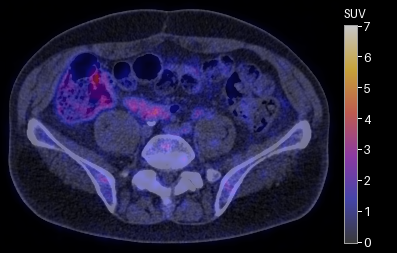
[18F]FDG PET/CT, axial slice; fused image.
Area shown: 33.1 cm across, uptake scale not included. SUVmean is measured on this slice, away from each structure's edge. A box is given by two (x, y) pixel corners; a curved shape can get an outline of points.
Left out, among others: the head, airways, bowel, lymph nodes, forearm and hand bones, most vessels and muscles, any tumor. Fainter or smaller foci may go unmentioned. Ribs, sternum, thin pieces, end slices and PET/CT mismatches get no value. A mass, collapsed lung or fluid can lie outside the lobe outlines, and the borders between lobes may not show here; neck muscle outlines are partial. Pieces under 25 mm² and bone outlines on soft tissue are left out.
Pelvis.
Outlined structures:
Left iliac artery: (181, 123)-(192, 133)
Right iliac artery: (144, 114)-(157, 125)
Left iliac vein: (164, 123)-(185, 134)
Right iliac vein: (140, 124)-(151, 137)
Left deep back muscles: (175, 194)-(211, 222); SUVmean about 0.6
Right deep back muscles: (121, 191)-(162, 222); SUVmean about 0.6
Left gluteus medius: (236, 150)-(299, 197); SUVmean about 0.5
Right gluteus medius: (38, 149)-(92, 193); SUVmean about 0.5
Left psoas: (193, 115)-(232, 154); SUVmean about 0.6
Left iliacus: outline (272, 137) (274, 139) (268, 145) (258, 149) (256, 153) (250, 154) (237, 163) (227, 165) (227, 158) (252, 144) (262, 143)
Right psoas: (95, 112)-(139, 153); SUVmean about 0.7
Right iliacus: outline (56, 134) (94, 150) (102, 157) (103, 162) (95, 162) (81, 156) (69, 148)
Left ilium: outline (300, 120) (308, 121) (311, 130) (308, 143) (303, 148) (283, 151) (250, 168) (225, 210) (215, 216) (216, 194) (224, 175) (232, 167) (276, 143); SUVmean about 1.1
Right ilium: outline (33, 117) (59, 143) (108, 170) (114, 178) (114, 213) (107, 208) (86, 170) (75, 160) (57, 149) (32, 143) (27, 137) (27, 124); SUVmean about 1.3
Sacrum: (133, 170)-(154, 180) and (206, 169)-(220, 182) and (184, 172)-(200, 182) and (121, 170)-(128, 176)
Vertebra: (143, 135)-(194, 168) and (138, 178)-(169, 202) and (175, 178)-(194, 193); SUVmean about 1.3